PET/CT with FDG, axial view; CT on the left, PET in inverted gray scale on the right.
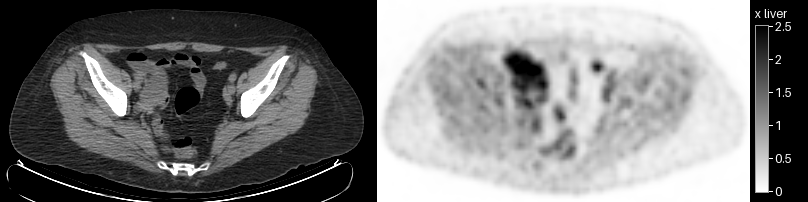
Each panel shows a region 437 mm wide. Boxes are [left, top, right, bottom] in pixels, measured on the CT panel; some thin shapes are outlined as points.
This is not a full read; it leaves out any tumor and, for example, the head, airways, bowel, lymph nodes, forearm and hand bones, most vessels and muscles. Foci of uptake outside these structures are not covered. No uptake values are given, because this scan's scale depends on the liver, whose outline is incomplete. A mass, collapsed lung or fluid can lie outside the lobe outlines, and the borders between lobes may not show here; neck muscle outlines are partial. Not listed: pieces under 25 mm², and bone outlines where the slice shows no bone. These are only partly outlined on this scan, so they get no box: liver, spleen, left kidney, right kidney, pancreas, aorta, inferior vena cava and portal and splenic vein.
Pelvis.
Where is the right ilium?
Outline 84,53 97,63 104,77 125,94 125,112 122,115 112,109 95,87 82,55.
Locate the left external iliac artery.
At [228, 74, 236, 82].
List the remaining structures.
Right gluteus medius: [54, 65, 95, 117] and [102, 120, 110, 125]
Right gluteus maximus: outline 63,110 97,129 135,144 156,168 147,170 82,146 67,133 62,119
Sacrum: [158, 162, 208, 175]
Left gluteus maximus: outline 300,114 303,121 295,131 228,168 215,168 214,164 219,156 252,131
Left ilium: outline 284,56 287,58 272,90 251,114 244,116 241,112 242,95 259,84
Left iliopsoas: outline 276,51 280,51 282,55 267,73 249,89 239,90 236,85 238,78
Left gluteus medius: [257, 67, 314, 123]
Right external iliac artery: [134, 74, 140, 80]
Right external iliac vein: [133, 81, 140, 90]
Right iliopsoas: outline 88,50 94,50 125,72 130,80 129,88 124,91 111,82 98,63 90,57
Left gluteus minimus: outline 288,62 297,65 294,74 284,89 263,107 264,101 277,84
Left external iliac vein: [226, 84, 234, 95]
Right gluteus minimus: outline 75,59 82,62 91,84 107,104 108,111 99,106 78,83 73,64